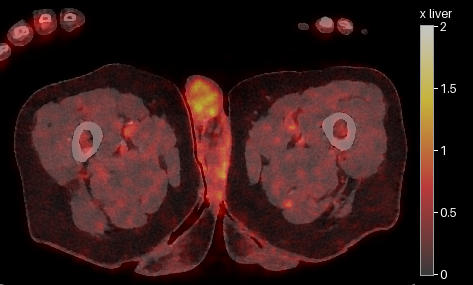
FDG PET/CT, transverse slice; PET fused with CT.
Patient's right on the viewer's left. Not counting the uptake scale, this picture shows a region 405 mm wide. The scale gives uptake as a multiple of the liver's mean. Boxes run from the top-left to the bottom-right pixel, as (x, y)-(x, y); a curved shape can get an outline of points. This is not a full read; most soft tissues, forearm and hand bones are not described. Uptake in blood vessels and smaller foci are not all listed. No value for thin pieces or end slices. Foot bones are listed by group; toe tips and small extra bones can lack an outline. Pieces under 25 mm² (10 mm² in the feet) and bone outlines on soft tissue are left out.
The slice passes through the thighs.
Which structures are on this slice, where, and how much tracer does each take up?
[{"structure": "left femur", "location": "(323, 111)-(356, 149)", "uptake": "about 0.3 x liver"}, {"structure": "right femur", "location": "(71, 121)-(102, 161)", "uptake": "about 0.3 x liver"}]
Focal uptake between the thighs, at (186, 80)-(219, 120): up to 1.5 x liver.